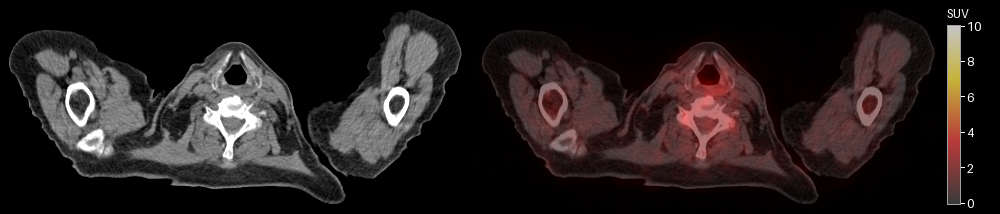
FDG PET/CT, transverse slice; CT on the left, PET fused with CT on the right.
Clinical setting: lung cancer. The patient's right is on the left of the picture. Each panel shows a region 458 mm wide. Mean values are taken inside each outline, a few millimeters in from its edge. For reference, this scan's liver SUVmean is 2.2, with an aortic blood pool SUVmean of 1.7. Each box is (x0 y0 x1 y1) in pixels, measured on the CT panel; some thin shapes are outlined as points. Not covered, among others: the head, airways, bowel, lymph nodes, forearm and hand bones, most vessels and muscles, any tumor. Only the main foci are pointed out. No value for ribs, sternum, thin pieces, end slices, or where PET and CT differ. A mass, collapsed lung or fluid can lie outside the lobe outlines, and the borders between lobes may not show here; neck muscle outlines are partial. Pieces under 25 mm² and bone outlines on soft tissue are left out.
Level of the middle cervical spine.
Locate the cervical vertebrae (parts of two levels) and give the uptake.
At (225 97 241 105) and outline 223,100 229,111 237,111 245,104 251,106 249,114 264,112 259,117 259,126 246,129 231,143 230,159 223,156 226,140 222,132 203,119 206,107 216,112; SUVmean 2.6.
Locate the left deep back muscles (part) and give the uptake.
At (237 139 260 158); SUVmean 1.4.
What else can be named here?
Right scapula: (77 130 102 152)
Right humerus: (66 82 94 127); SUVmean 1.3
Left humerus: (384 86 408 126); SUVmean 1.3
Right deep back muscles (part): (194 136 218 157); SUVmean 1.2
There is a focus of increased uptake in the middle of the neck, near the midline, next to the spine (peak SUV 3.4 in this picture), at (233 87 250 96).